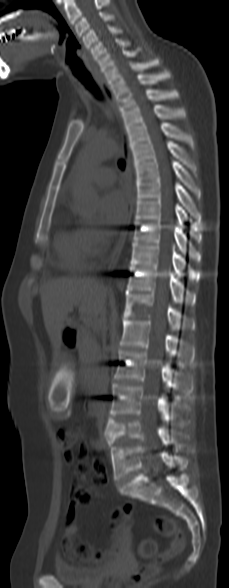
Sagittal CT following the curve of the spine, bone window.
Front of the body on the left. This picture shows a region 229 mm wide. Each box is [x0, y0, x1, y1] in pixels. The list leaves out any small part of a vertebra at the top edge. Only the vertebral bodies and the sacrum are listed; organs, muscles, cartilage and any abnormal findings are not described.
The vertebral bodies shown are:
- C2: [62, 0, 81, 23] (cut by the top edge)
- C3: [76, 21, 87, 32]
- C4: [84, 34, 94, 44]
- C5: [93, 46, 102, 55]
- C6: [99, 57, 110, 67]
- C7: [105, 69, 118, 80]
- T1: [112, 82, 125, 95]
- T2: [118, 98, 132, 107]
- T3: [123, 111, 139, 126]
- T4: [129, 126, 147, 142]
- T5: [134, 144, 153, 161]
- T6: [136, 162, 158, 179]
- T7: [137, 183, 159, 197]
- T8: [136, 201, 159, 218]
- T9: [134, 222, 159, 242]
- T10: [132, 246, 158, 264]
- T11: [129, 269, 156, 290]
- T12: [126, 294, 152, 314]
- L1: [121, 321, 149, 344]
- L2: [117, 351, 145, 377]
- L3: [112, 384, 142, 413]
- L4: [105, 421, 139, 439]
- L5: [111, 447, 142, 476]
- Sacrum and coccyx: [118, 474, 205, 569]